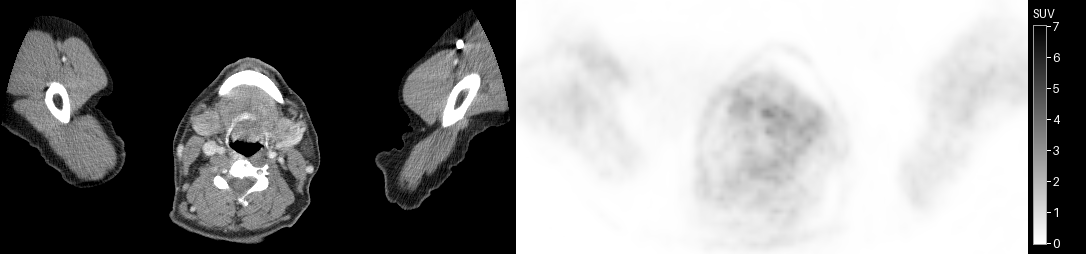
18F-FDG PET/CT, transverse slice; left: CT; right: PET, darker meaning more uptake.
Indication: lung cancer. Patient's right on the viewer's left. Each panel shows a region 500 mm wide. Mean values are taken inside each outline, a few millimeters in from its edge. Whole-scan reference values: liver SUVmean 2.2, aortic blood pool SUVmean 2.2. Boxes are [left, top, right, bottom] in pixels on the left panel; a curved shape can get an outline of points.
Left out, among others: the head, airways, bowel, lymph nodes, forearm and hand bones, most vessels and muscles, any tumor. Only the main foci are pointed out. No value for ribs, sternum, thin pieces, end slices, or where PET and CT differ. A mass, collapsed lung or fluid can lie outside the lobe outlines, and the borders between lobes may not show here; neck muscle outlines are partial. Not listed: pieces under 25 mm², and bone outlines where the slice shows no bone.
Level of the middle cervical spine.
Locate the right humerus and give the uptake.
At [46, 82, 69, 122]; SUVmean about 1.1.
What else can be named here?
Cervical vertebrae (parts of two levels): [231, 161, 267, 192] and [214, 176, 227, 184] and [217, 184, 227, 187] and [238, 196, 247, 206]; SUVmean about 1.9
There is a focus of increased uptake at the level of the middle of the neck, over 4 cm in front of the spine (peak SUV 3.3 in this picture), at [249, 110, 256, 115].